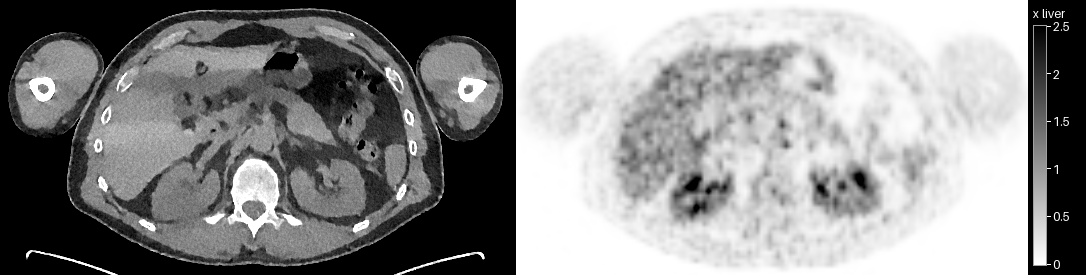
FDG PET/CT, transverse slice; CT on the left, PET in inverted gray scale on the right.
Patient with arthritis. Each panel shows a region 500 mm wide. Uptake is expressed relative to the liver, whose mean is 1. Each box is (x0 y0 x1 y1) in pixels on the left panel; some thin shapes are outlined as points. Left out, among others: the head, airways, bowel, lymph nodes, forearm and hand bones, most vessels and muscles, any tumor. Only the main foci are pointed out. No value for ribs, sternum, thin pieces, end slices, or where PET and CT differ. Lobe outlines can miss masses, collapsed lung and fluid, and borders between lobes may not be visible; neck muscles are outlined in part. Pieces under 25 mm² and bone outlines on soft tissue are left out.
Abdominal level.
[{"structure": "left adrenal gland", "location": "(287 135 303 146)"}, {"structure": "gallbladder", "location": "(173 99 185 114)"}, {"structure": "left kidney", "location": "(292 159 366 217)", "uptake": "mean uptake 1.3 times the liver's"}, {"structure": "right kidney", "location": "(152 162 218 220)", "uptake": "mean uptake 1.5 times the liver's"}, {"structure": "liver", "location": "(103 44 274 200)", "uptake": "mean uptake on this slice 1.0 times the whole liver's mean"}, {"structure": "pancreas", "location": "outline 265,86 291,89 293,92 300,95 305,102 311,104 315,111 320,115 326,128 331,132 332,137 334,138 334,143 325,143 324,141 316,140 309,135 304,135 298,132 298,127 295,122 288,117 287,109 280,101 264,101 263,103 253,103 252,101 247,105 249,103 246,100 242,100 239,103 229,106 232,102 241,101 247,93 and (227 118 237 123)", "uptake": "mean uptake 0.6 times the liver's"}, {"structure": "spleen", "location": "(385 145 406 187)", "uptake": "mean uptake 0.9 times the liver's"}, {"structure": "stomach", "location": "(235 47 311 92)", "uptake": "mean uptake 0.5 times the liver's"}, {"structure": "aorta", "location": "(249 129 274 151)", "uptake": "mean uptake 0.8 times the liver's"}, {"structure": "inferior vena cava", "location": "(215 130 234 143)"}, {"structure": "portal and splenic vein", "location": "(221 101 248 120) and (287 118 297 132)"}, {"structure": "left deep back muscles", "location": "(258 225 342 255)", "uptake": "mean uptake 0.3 times the liver's"}, {"structure": "right deep back muscles", "location": "(167 225 248 253)", "uptake": "mean uptake 0.3 times the liver's"}, {"structure": "left humerus", "location": "(457 76 486 101)", "uptake": "mean uptake 0.2 times the liver's"}, {"structure": "right humerus", "location": "(29 76 54 101)", "uptake": "mean uptake 0.3 times the liver's"}, {"structure": "vertebra", "location": "(227 159 278 238)", "uptake": "mean uptake 0.6 times the liver's"}, {"structure": "right ribs", "location": "(117 73 128 90) and (101 107 110 122) and (95 139 100 152) and (98 176 106 190) and (206 214 224 223) and (138 219 154 230)"}, {"structure": "left ribs", "location": "(386 69 402 90) and (405 110 413 124) and (409 140 416 153) and (397 184 405 199) and (283 215 300 224) and (353 220 368 232)"}]
Increased uptake in or close to the left kidney lies at (301 184 310 195) and (338 172 350 189); highest among them: peak above 2.5 times the liver's mean, the top of the scale. Increased uptake in or close to the right kidney lies at (168 176 184 191), (175 202 189 213) and (190 186 200 193); brightest of these: peak above 2.5 times the liver's mean, the top of the scale.